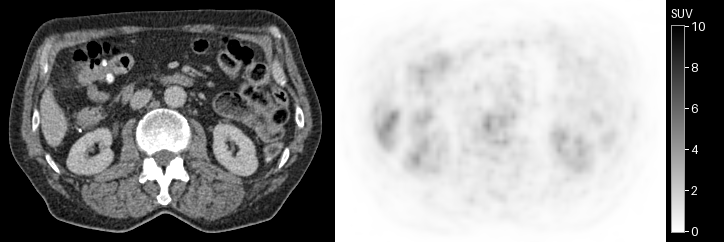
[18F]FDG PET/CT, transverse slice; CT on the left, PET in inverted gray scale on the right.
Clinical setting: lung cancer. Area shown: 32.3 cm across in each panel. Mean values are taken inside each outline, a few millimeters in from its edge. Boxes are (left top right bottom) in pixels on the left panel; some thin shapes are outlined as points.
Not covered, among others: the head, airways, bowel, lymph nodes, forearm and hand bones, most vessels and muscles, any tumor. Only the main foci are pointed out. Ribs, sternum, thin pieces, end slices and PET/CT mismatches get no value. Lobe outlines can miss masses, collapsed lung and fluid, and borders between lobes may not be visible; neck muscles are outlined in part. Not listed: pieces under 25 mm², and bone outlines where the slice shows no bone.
Abdominal level.
[{"structure": "left kidney", "location": "(213 124 257 175)", "uptake": "SUVmean 2.1"}, {"structure": "right kidney", "location": "(67 128 113 173)", "uptake": "SUVmean 2.1"}, {"structure": "liver", "location": "(41 88 66 146)", "uptake": "SUVmean 1.7"}, {"structure": "aorta", "location": "(164 85 186 107)", "uptake": "SUVmean 1.3"}, {"structure": "inferior vena cava", "location": "(130 88 152 109)", "uptake": "SUVmean 0.9"}, {"structure": "left deep back muscles", "location": "(173 171 238 215)", "uptake": "SUVmean 0.6"}, {"structure": "right deep back muscles", "location": "(85 178 155 215)", "uptake": "SUVmean 0.6"}, {"structure": "left psoas", "location": "(191 121 206 158)", "uptake": "SUVmean 0.6"}, {"structure": "right psoas", "location": "(121 122 135 160)", "uptake": "SUVmean 1.2"}, {"structure": "vertebrae (parts of two levels)", "location": "(137 109 188 154) and (139 158 153 181) and (172 158 188 180) and (149 164 178 204)", "uptake": "SUVmean 2.3"}, {"structure": "right ribs", "location": "(33 110 38 129) and (45 154 58 172)"}, {"structure": "left ribs", "location": "(296 107 303 126) and (279 148 289 166)"}]
There is also increased uptake at (51 123 55 129) (peak SUV 4.5 in this picture).